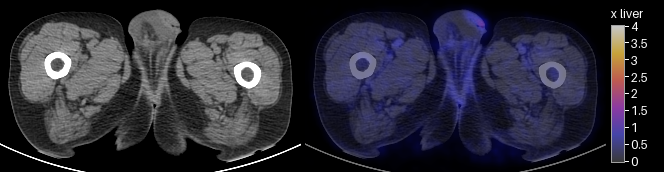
FDG PET/CT, axial slice; CT on the left, PET fused with CT on the right.
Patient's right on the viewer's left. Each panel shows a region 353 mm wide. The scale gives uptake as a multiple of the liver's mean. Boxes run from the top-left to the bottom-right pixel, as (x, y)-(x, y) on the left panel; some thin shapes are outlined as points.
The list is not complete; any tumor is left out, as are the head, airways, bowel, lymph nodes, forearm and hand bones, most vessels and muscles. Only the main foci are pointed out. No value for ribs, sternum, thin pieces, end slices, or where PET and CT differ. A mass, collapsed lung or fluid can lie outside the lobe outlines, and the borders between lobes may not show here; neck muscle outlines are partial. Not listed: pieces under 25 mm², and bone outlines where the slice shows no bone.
Upper thighs.
| Structure | Location | Uptake |
|---|---|---|
| left gluteus maximus | (209, 107)-(254, 142) | about 0.2 x liver |
| right gluteus maximus | (48, 105)-(87, 138) | about 0.3 x liver |
| left femur | (234, 61)-(260, 88) | about 0.3 x liver |
| right femur | (44, 52)-(70, 78) | about 0.3 x liver |